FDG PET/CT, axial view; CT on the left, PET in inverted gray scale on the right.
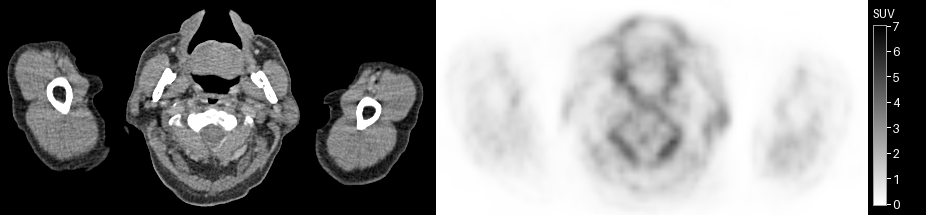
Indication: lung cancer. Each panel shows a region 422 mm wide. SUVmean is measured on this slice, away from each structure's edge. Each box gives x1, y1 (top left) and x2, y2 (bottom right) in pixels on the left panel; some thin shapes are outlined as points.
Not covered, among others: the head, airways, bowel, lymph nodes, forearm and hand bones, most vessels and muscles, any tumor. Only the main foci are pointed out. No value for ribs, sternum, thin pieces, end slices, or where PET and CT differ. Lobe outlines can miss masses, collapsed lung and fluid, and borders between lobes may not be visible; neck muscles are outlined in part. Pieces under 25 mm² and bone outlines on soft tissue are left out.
Level of the upper cervical spine.
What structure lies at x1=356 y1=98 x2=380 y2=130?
Left humerus, SUVmean 0.6.
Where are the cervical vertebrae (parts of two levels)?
At x1=193 y1=109 x2=234 y2=130 and x1=188 y1=114 x2=194 y2=127 and x1=168 y1=116 x2=180 y2=124 and x1=231 y1=116 x2=235 y2=125 and x1=244 y1=117 x2=252 y2=124.
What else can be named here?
Right humerus: x1=47 y1=78 x2=72 y2=114; SUVmean 0.5
Focal uptake at the level of the upper neck, left of the midline, behind the spine, at x1=216 y1=122 x2=246 y2=164: peak SUV 4.9 in this picture. Increased uptake at the level of the upper neck, right of the midline, next to the spine covers x1=176 y1=51 x2=231 y2=119 (peak SUV 4.5 in this picture). Focal uptake at the level of the upper neck, right of the midline, next to the spine, at x1=171 y1=119 x2=203 y2=165: peak SUV 4.1 in this picture. Increased uptake at the level of the upper neck, left of the midline, in front of the spine covers x1=223 y1=47 x2=244 y2=104 (peak SUV 4.0 in this picture). A focus of increased uptake lies at the level of the upper neck, far left of the midline, at x1=279 y1=108 x2=290 y2=126; peak SUV 3.0 in this picture. There is a focus of increased uptake at the level of the upper neck, right of the midline, next to the spine (peak SUV 3.0 in this picture), at x1=192 y1=113 x2=196 y2=122. At the edge of a vertebra, degenerative change or muscle can take up FDG; infection, inflammation or a tumor can look the same.